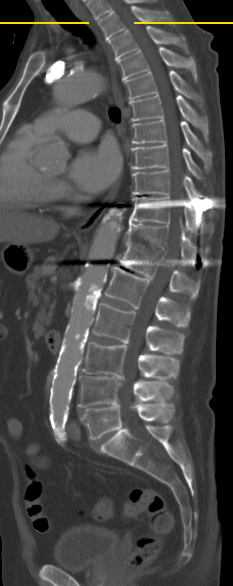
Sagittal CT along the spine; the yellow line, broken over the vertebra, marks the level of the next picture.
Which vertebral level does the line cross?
The line crosses the T2 vertebral body.
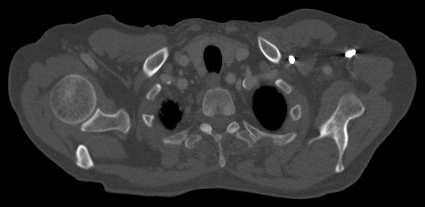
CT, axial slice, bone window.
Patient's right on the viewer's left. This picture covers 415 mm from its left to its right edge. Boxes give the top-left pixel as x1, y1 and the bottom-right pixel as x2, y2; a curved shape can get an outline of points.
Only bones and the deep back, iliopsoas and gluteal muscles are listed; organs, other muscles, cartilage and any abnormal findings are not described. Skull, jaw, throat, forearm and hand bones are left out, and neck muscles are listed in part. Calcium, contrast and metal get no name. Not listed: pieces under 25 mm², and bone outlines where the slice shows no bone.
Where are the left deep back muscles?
At x1=226 y1=139 x2=254 y2=163.
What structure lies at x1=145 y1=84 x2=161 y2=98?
Right 1st rib.
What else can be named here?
Right clavicle: x1=143 y1=47 x2=167 y2=78
Left 2nd rib: x1=291 y1=104 x2=301 y2=120
Right deep back muscles: x1=188 y1=139 x2=216 y2=165
Left scapula: outline 345,94 354,95 364,109 347,125 348,143 341,158 343,168 335,171 339,156 336,144 330,137 321,138 316,125 333,112
Part of T3: x1=227 y1=121 x2=255 y2=146 and x1=185 y1=135 x2=201 y2=148 and x1=201 y1=124 x2=210 y2=131
Left clavicle: x1=258 y1=37 x2=280 y2=59
Left 1st rib: x1=276 y1=79 x2=290 y2=92
Right scapula: x1=77 y1=107 x2=130 y2=132 and x1=75 y1=145 x2=93 y2=168
Right 3rd rib: x1=162 y1=132 x2=186 y2=143
Right humerus: x1=51 y1=74 x2=97 y2=126
Right 2nd rib: x1=142 y1=115 x2=152 y2=126
T2 vertebra: x1=202 y1=88 x2=235 y2=115 and x1=219 y1=155 x2=224 y2=166
Left 3rd rib: outline 244,122 271,136 294,132 295,137 284,144 276,143 273,139 265,136 256,139 246,129